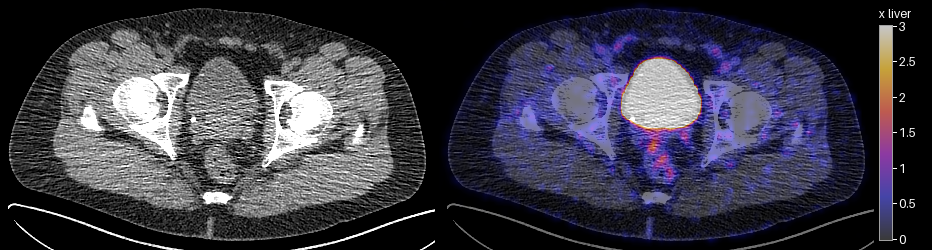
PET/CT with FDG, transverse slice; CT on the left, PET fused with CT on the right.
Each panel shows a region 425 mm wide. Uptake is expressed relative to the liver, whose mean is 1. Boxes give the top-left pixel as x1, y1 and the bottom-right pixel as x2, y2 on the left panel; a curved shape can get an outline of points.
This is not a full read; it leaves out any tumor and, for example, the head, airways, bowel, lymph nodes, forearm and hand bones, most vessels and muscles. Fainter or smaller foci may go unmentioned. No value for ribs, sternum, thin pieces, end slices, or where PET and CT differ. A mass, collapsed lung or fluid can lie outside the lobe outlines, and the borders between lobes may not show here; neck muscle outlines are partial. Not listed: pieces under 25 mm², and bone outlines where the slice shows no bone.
Pelvic level.
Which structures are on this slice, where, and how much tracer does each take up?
The urinary bladder is at x1=187 y1=57 x2=257 y2=121, peak over 3 x liver, where the scale ends. Left external iliac or femoral artery at x1=292 y1=56 x2=300 y2=65. The right external iliac or femoral artery is at x1=156 y1=46 x2=164 y2=54. Left external iliac or femoral vein at x1=281 y1=61 x2=292 y2=74. Right external iliac or femoral vein: x1=164 y1=50 x2=174 y2=63. Left gluteus maximus x1=236 y1=142 x2=388 y2=215: mean uptake 0.2 times the liver's. The right gluteus maximus is at x1=59 y1=129 x2=191 y2=208, mean uptake 0.2 times the liver's. The right gluteus medius is at x1=62 y1=79 x2=87 y2=123, mean uptake 0.3 times the liver's. Left gluteus minimus: x1=342 y1=93 x2=352 y2=125. The left iliopsoas is at x1=295 y1=55 x2=335 y2=86, mean uptake 0.3 times the liver's. The right iliopsoas is at x1=122 y1=41 x2=158 y2=69, mean uptake 0.3 times the liver's. Left hip bone around the acetabulum outline 265,81 291,81 301,87 297,97 281,104 281,120 285,126 289,124 299,132 314,135 317,140 284,152 262,166 272,149 276,131 273,101 265,91: mean uptake 0.5 times the liver's. Right hip bone around the acetabulum, outline 158,73 188,73 188,80 172,102 168,127 175,153 172,158 157,143 128,126 161,111 165,93 150,81, mean uptake 0.5 times the liver's. Coccyx or lowest sacrum: x1=204 y1=192 x2=229 y2=203. Left femur, x1=288 y1=91 x2=332 y2=136 and x1=352 y1=125 x2=362 y2=144, mean uptake 0.2 times the liver's. Right femur x1=112 y1=77 x2=159 y2=123 and x1=81 y1=105 x2=100 y2=131: mean uptake 0.2 times the liver's.